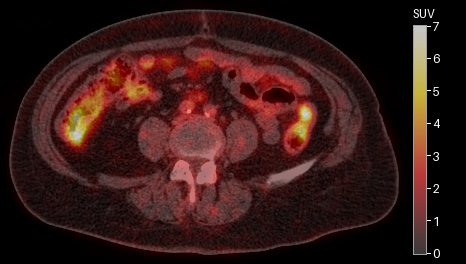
18F-FDG PET/CT, axial view; fused image.
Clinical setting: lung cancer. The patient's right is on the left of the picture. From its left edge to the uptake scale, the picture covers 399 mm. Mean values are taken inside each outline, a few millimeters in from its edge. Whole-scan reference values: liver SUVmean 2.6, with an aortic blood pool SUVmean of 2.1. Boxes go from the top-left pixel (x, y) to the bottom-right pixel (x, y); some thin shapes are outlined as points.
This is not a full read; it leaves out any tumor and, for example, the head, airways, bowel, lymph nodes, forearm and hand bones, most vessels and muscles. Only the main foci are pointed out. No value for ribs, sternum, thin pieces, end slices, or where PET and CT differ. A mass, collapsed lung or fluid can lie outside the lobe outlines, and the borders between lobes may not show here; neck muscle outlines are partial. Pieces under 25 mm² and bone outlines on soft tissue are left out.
Lower abdomen, at the iliac crests.
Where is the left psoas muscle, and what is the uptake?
At (228, 119) to (256, 158); mean SUV 1.2.
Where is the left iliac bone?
Outline (314, 158) (316, 160) (310, 168) (288, 182) (270, 185) (266, 183) (266, 179) (272, 173) (284, 172).
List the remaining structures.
Right common iliac artery: (178, 101) to (193, 114)
Vertebrae (parts of two levels): outline (215, 147) (217, 149) (213, 156) (213, 163) (216, 180) (211, 182) (211, 173) (207, 169) (201, 168) (209, 162) (209, 159) (197, 154) (185, 153) (197, 153) and (171, 159) to (188, 178) and (181, 168) to (194, 200) and (197, 170) to (211, 183)
Left common iliac vein: (189, 113) to (204, 118)
Left paraspinal muscles: (198, 183) to (250, 223); mean SUV 0.9
Left common iliac artery: (203, 104) to (216, 117)
Right paraspinal muscles: (131, 178) to (185, 220); mean SUV 0.9
Right psoas muscle: (140, 118) to (167, 158); mean SUV 1.2
Right common iliac vein: (172, 115) to (184, 125)
There is increased uptake outside the named organs at (66, 106) to (88, 143), (293, 106) to (310, 139), (91, 105) to (98, 115) and (128, 87) to (136, 95) (highest among them: peak above the display maximum of SUV 7).